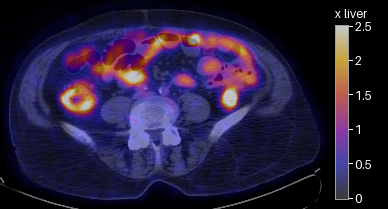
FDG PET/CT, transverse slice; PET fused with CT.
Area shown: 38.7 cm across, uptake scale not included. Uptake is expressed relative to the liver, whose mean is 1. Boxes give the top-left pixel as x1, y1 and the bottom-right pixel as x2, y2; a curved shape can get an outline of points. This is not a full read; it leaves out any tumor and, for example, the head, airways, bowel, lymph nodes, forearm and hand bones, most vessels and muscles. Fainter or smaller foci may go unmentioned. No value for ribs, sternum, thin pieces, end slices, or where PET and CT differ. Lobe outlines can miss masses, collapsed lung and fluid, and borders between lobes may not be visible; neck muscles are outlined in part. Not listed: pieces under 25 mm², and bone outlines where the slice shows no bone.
Lower abdomen, at the iliac crests.
Anatomy and uptake:
- Left common iliac artery: x1=158 y1=86 x2=168 y2=94
- Right common iliac artery: x1=136 y1=84 x2=146 y2=91
- Left common iliac vein: x1=142 y1=91 x2=154 y2=96
- Right common iliac vein: x1=132 y1=92 x2=141 y2=99
- Left paraspinal muscles: x1=164 y1=141 x2=207 y2=174; about 0.3 x liver
- Right paraspinal muscles: x1=100 y1=146 x2=152 y2=176; about 0.3 x liver
- Left psoas muscle: x1=181 y1=93 x2=208 y2=120; about 0.3 x liver
- Right psoas muscle: x1=102 y1=97 x2=129 y2=124; about 0.3 x liver
- Left iliac bone: outline 245,107 248,109 239,120 218,137 210,138 212,130 219,121
- Right iliac bone: outline 64,124 82,131 90,138 91,142 87,142 71,135 64,127
- Vertebrae (parts of two levels): x1=119 y1=98 x2=180 y2=147 and x1=163 y1=136 x2=176 y2=144 and x1=133 y1=138 x2=148 y2=148
There is also increased uptake at x1=61 y1=88 x2=91 y2=110, x1=222 y1=88 x2=236 y2=106, x1=121 y1=70 x2=143 y2=82, x1=188 y1=35 x2=199 y2=44 and x1=153 y1=36 x2=163 y2=46 (highest among them: peak above the display maximum of 2.5 x liver), outside the named organs.